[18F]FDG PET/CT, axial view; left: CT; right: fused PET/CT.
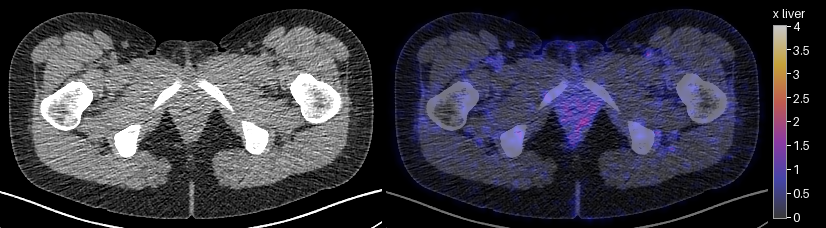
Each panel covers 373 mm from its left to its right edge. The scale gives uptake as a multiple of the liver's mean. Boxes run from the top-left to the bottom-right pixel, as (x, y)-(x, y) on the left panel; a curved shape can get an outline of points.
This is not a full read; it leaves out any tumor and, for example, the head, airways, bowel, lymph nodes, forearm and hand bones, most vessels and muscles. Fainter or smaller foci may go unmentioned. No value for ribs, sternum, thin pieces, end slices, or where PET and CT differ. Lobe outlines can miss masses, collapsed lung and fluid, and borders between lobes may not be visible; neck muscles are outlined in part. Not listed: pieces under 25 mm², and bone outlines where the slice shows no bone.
Pelvis.
| Structure | Location | Uptake |
|---|---|---|
| left gluteus maximus | (216, 122)-(344, 186) | mean uptake 0.2 times the liver's |
| right gluteus maximus | (34, 127)-(167, 186) | mean uptake 0.2 times the liver's |
| left iliopsoas | (278, 67)-(295, 78) | - |
| right iliopsoas | (85, 70)-(101, 84) | - |
| left ischium | (238, 121)-(267, 153) | mean uptake 0.4 times the liver's |
| left pubic bone | outline (198, 74) (223, 93) (235, 113) (233, 115) (196, 84) | - |
| right ischium | (114, 124)-(140, 157) | mean uptake 0.6 times the liver's |
| right pubic bone | (153, 81)-(181, 109) | - |
| left femur | (290, 73)-(340, 123) | mean uptake 0.2 times the liver's |
| right femur | (41, 81)-(93, 130) | mean uptake 0.2 times the liver's |